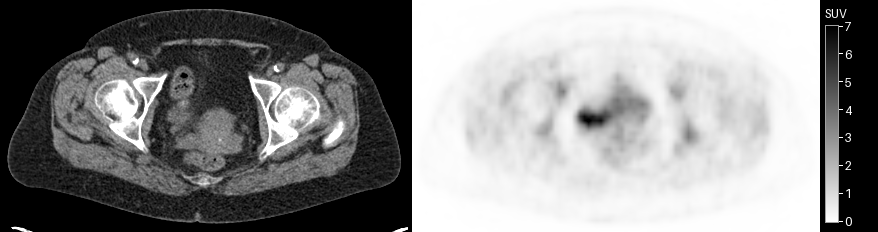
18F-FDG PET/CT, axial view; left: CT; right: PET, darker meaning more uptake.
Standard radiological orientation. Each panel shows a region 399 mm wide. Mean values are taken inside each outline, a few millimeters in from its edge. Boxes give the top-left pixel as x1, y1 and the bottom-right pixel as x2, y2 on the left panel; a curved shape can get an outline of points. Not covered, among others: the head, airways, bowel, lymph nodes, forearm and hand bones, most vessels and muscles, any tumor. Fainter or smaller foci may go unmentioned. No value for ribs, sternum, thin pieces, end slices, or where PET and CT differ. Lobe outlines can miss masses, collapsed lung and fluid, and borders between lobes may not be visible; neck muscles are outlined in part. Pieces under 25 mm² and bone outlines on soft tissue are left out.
Pelvis.
Urinary bladder: x1=167 y1=107 x2=190 y2=123. Left femoral artery: x1=273 y1=62 x2=283 y2=72. Right external iliac or femoral artery: x1=129 y1=54 x2=138 y2=64. Left femoral vein: x1=266 y1=67 x2=274 y2=76. Right external iliac or femoral vein at x1=138 y1=60 x2=148 y2=70. The left gluteus maximus is at x1=227 y1=144 x2=352 y2=193, SUVmean 0.7. The right gluteus maximus is at outline 59,136 168,171 181,182 181,190 178,193 158,192 114,173 78,166 65,160 59,152 56,146, SUVmean 0.6. The right gluteus medius is at x1=53 y1=87 x2=78 y2=133, SUVmean 0.9. The right gluteus minimus is at x1=75 y1=108 x2=88 y2=124. The left iliopsoas is at x1=281 y1=64 x2=312 y2=84, SUVmean 1.0. Right iliopsoas, x1=104 y1=56 x2=132 y2=76, SUVmean 0.9. The left hip bone around the acetabulum is at outline 249,76 269,80 280,87 269,104 269,113 297,133 294,139 265,158 259,154 269,139 269,125 261,102 250,86, SUVmean 2.2. Right hip bone around the acetabulum, outline 164,74 160,90 151,100 141,122 140,135 146,148 141,150 118,135 110,125 128,116 136,99 138,102 141,99 133,80, SUVmean 1.9. Coccyx or lowest sacrum at x1=198 y1=176 x2=214 y2=184. The left femur is at x1=275 y1=87 x2=323 y2=130 and x1=325 y1=120 x2=344 y2=144, SUVmean 0.9. Right femur x1=94 y1=80 x2=137 y2=123: SUVmean 0.8.